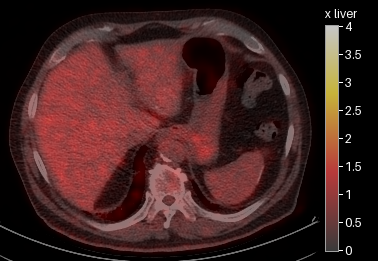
PET/CT with FDG, axial view; fused image.
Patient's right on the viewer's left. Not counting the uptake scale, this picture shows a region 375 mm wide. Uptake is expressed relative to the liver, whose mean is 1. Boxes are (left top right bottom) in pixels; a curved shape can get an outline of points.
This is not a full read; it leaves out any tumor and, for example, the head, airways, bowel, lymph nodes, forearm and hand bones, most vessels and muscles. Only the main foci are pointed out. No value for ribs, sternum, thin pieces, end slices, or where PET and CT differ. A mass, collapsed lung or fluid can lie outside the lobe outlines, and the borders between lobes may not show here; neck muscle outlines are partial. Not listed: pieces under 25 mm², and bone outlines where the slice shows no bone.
Level of the lung bases and upper abdomen.
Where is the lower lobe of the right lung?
Outline 141,168 144,183 138,205 122,219 108,219 106,215 120,207 126,199 133,179 and (135 147 145 167).
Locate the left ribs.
At (280 76 289 95) and (285 126 293 155) and outline 187,192 191,200 200,207 219,215 233,215 260,203 238,220 221,221 202,216 190,206 185,199.
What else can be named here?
Spleen: (204 151 263 203); about 0.7 x liver
Liver: (35 38 187 208); here 1.0 times the whole liver's mean
Lower lobe of the left lung: (192 183 214 208)
Vertebrae (parts of two levels): (147 165 194 220) and (164 210 174 223); about 0.7 x liver
Right paraspinal muscles: (126 216 162 237); about 0.5 x liver
Right ribs: (29 95 36 118) and (34 152 48 183) and outline 147,193 152,196 153,200 143,218 117,229 104,230 99,227 118,224 136,214 144,206
Left paraspinal muscles: (172 215 216 235); about 0.5 x liver
IVC: (130 130 144 143)
Stomach with its contents: (178 37 228 164); about 0.5 x liver
Aorta: (159 139 185 161); about 0.7 x liver